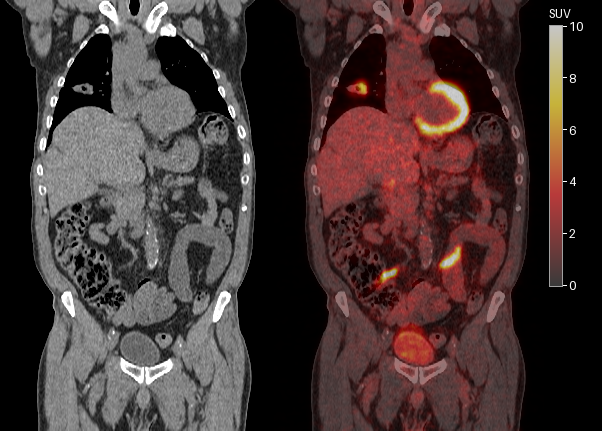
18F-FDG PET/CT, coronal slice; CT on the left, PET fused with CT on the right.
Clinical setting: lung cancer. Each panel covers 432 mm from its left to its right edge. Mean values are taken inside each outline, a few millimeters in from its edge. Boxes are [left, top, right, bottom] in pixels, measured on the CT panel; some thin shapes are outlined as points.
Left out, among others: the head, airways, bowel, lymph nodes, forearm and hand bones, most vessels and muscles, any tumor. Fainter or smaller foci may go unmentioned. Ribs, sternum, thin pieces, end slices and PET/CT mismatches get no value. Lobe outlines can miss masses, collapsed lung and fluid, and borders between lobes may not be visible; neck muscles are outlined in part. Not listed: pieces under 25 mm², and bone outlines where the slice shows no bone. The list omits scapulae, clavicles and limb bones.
The plane lies in the middle of the trunk.
Anatomy and uptake:
- Liver: [43, 107, 145, 216]; mean SUV 2.4
- Lower lobe of the left lung: [197, 94, 231, 119]; mean SUV 0.5
- Lower lobe of the right lung: outline 63,92 70,92 72,96 80,101 82,99 90,99 100,105 105,105 107,108 102,108 98,104 81,102 79,106 74,106 66,111 49,134 49,129 54,121 52,118 56,103 60,98 59,94; mean SUV 0.6
- Middle lobe of the right lung: [91, 94, 108, 106] and [60, 82, 75, 93] and [96, 82, 102, 91]
- Upper lobe of the left lung: [155, 37, 217, 100]; mean SUV 0.5
- Upper lobe of the right lung: [65, 34, 111, 83]; mean SUV 0.5
- Pancreas: [115, 187, 142, 218] and [169, 176, 193, 185]; mean SUV 2.2
- Stomach with its contents: [153, 137, 199, 171]; mean SUV 2.2
- Heart muscle: outline 160,86 175,86 187,94 193,107 192,117 187,125 170,132 157,132 143,123 143,114 157,126 175,126 182,121 187,113 181,97 175,93 157,93 157,88; above the display maximum of SUV 10
- Left atrium: [138, 92, 154, 113]
- Right atrium: [110, 90, 135, 119]; mean SUV 2.0
- Left ventricle: [144, 92, 186, 126]; mean SUV 2.7
- Aorta: [121, 41, 146, 93] and [144, 219, 157, 265]; mean SUV 1.6
- Left iliac or femoral artery: [176, 335, 182, 346]
- Right iliac or femoral artery: [108, 328, 114, 336]
- Left iliac or femoral vein: [172, 341, 181, 357]
- Right iliac or femoral vein: [107, 332, 117, 349]; mean SUV 0.8
- IVC: [129, 122, 140, 130]
- Portal or splenic vein: [99, 180, 114, 185] and [167, 182, 171, 185]
- Pulmonary artery: [138, 62, 157, 80]; mean SUV 1.7
- Left gluteus medius: [229, 328, 234, 336]
- Left gluteus minimus: [218, 307, 228, 342]
- Left iliopsoas muscle: [185, 302, 215, 385]; mean SUV 0.8
- Right iliopsoas muscle: [73, 307, 105, 381]; mean SUV 0.9
- Left pelvic bone: [145, 360, 171, 383] and [213, 290, 229, 321]; mean SUV 1.2
- Right pelvic bone: [120, 358, 142, 383] and [62, 290, 73, 316]; mean SUV 1.5
- Right ribs: [94, 24, 107, 33] and [80, 41, 86, 48] and [68, 58, 73, 66] and [58, 77, 64, 85] and [51, 97, 56, 106] and [47, 116, 51, 128] and [40, 137, 45, 149] and [37, 165, 41, 173] and [39, 186, 45, 194]
- Left ribs: [160, 24, 175, 36] and [187, 39, 192, 48] and [201, 52, 206, 61] and [213, 69, 218, 78] and [218, 86, 224, 96] and [228, 107, 234, 117] and [237, 126, 243, 138] and [244, 152, 248, 162] and [242, 174, 248, 183] and [240, 204, 248, 209]
There is a focus of increased uptake in the right lung field, in or next to the upper lobe of the right lung (SUV up to 7.3 here), at [77, 81, 93, 95].
There is also increased uptake at [165, 245, 187, 269] (peak above the display maximum of SUV 10), outside the named organs. Uptake is also increased at [102, 268, 123, 284], [124, 330, 148, 346], [126, 349, 141, 359] and [147, 350, 153, 355] (highest among them: peak above the display maximum of SUV 10).